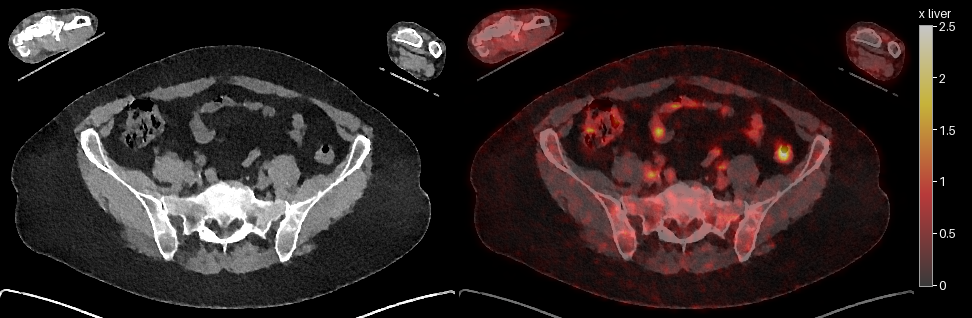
PET/CT with FDG, axial view; left: CT; right: fused PET/CT.
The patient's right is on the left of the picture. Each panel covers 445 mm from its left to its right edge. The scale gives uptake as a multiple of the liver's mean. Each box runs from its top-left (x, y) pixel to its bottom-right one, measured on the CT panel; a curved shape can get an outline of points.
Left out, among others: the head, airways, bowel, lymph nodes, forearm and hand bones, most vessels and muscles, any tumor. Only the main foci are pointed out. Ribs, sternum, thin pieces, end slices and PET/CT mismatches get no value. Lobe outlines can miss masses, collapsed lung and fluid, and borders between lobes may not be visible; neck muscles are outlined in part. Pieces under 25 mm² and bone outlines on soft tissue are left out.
The slice passes through the pelvis.
Anatomy and uptake:
Right iliac artery: (185, 161) to (193, 169)
Left iliac vein: (257, 175) to (268, 189)
Right iliac vein: (188, 170) to (197, 183)
Left deep back muscles: (229, 240) to (273, 271); mean uptake 0.2 times the liver's
Right deep back muscles: (180, 243) to (217, 271); mean uptake 0.2 times the liver's
Right gluteus maximus: (120, 232) to (154, 254); mean uptake 0.4 times the liver's
Left gluteus medius: outline (365, 163) (368, 164) (368, 177) (358, 199) (324, 231) (303, 240) (302, 230) (312, 210); mean uptake 0.2 times the liver's
Right gluteus medius: outline (80, 160) (88, 161) (136, 201) (150, 221) (150, 233) (131, 228) (98, 202) (81, 176); mean uptake 0.2 times the liver's
Left iliopsoas: (266, 157) to (347, 199); mean uptake 0.2 times the liver's
Right psoas: (154, 157) to (190, 185); mean uptake 0.2 times the liver's
Right iliacus: outline (114, 164) (142, 173) (158, 186) (164, 187) (164, 191) (154, 194) (134, 185) (121, 176); mean uptake 0.1 times the liver's
Left ilium: outline (359, 135) (370, 141) (364, 162) (308, 209) (290, 257) (280, 260) (275, 237) (289, 206) (313, 197) (339, 177); mean uptake 0.5 times the liver's
Right ilium: outline (88, 129) (97, 133) (102, 154) (121, 177) (140, 192) (161, 200) (177, 241) (170, 259) (160, 253) (151, 220) (141, 201) (127, 186) (86, 157) (81, 148) (81, 132); mean uptake 0.5 times the liver's
Sacrum: (162, 184) to (288, 249); mean uptake 0.6 times the liver's
Further areas of uptake in the abdomen or pelvis: (321, 150) to (327, 157); peak over 2.5 x liver, where the scale ends.